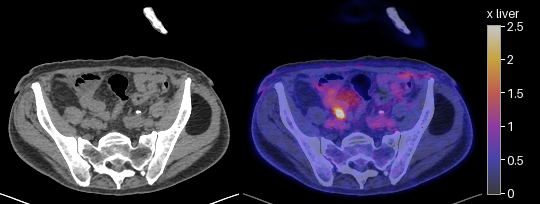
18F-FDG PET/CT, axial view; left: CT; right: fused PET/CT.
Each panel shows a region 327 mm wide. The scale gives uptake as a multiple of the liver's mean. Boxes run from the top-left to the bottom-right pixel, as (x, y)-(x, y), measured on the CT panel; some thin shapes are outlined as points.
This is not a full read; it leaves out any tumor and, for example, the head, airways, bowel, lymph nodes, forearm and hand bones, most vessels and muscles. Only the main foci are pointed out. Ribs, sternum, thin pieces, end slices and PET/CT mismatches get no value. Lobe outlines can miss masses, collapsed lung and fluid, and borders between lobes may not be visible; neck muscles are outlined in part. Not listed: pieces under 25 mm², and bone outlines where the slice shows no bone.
The slice passes through the pelvis.
Anatomy and uptake:
- Left iliac artery: (146, 118)-(152, 125)
- Right iliac artery: (81, 118)-(88, 127)
- Left iliac vein: (127, 116)-(150, 127); mean uptake 0.9 times the liver's
- Right iliac vein: (88, 119)-(97, 127)
- Left deep back muscles: (124, 177)-(143, 187); mean uptake 0.3 times the liver's
- Right deep back muscles: (93, 175)-(113, 188); mean uptake 0.3 times the liver's
- Left gluteus maximus: outline (200, 150) (205, 151) (192, 163) (173, 175) (164, 177) (164, 174) (173, 164); mean uptake 0.3 times the liver's
- Right gluteus maximus: (51, 162)-(69, 179)
- Left gluteus medius: outline (206, 92) (213, 97) (218, 109) (218, 125) (215, 134) (179, 158) (170, 160) (175, 145) (185, 135) (200, 135) (208, 129) (212, 109) (205, 98); mean uptake 0.3 times the liver's
- Right gluteus medius: outline (17, 110) (21, 111) (24, 118) (38, 133) (55, 146) (64, 158) (65, 165) (58, 163) (22, 137) (16, 127); mean uptake 0.3 times the liver's
- Left gluteus minimus: (191, 85)-(202, 95)
- Right gluteus minimus: outline (28, 94) (33, 97) (31, 111) (36, 115) (35, 119) (44, 128) (46, 134) (38, 130) (26, 114) (25, 99); mean uptake 0.3 times the liver's
- Left iliopsoas: (149, 83)-(184, 129); mean uptake 0.5 times the liver's
- Right iliopsoas: (45, 98)-(83, 134); mean uptake 0.4 times the liver's
- Left ilium: outline (187, 78) (190, 78) (189, 117) (175, 139) (161, 173) (150, 184) (146, 176) (155, 156) (158, 132) (167, 130) (178, 116) (185, 95); mean uptake 0.5 times the liver's
- Right ilium: outline (33, 83) (37, 83) (41, 89) (47, 114) (53, 125) (66, 137) (76, 140) (76, 151) (88, 165) (90, 176) (88, 185) (80, 185) (76, 181) (57, 143) (39, 121); mean uptake 0.5 times the liver's
- Sacrum: (78, 132)-(156, 187); mean uptake 0.5 times the liver's
There is increased uptake outside the named organs at (92, 108)-(100, 117) (peak above 2.5 times the liver's mean, the top of the scale).